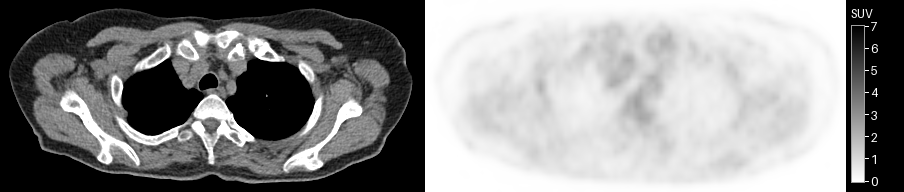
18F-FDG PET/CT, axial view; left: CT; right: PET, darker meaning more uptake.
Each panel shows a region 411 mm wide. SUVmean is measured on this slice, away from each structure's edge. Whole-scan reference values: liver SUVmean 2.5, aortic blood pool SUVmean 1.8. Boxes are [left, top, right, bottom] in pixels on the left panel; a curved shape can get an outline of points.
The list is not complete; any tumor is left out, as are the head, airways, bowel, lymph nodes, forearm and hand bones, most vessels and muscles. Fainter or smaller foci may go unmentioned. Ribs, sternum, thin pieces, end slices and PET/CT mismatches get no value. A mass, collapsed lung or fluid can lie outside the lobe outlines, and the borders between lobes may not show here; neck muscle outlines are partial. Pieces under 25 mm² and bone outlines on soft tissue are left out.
The slice passes through the chest.
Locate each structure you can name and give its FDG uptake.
[{"structure": "left upper lobe", "location": "[226, 60, 312, 139]", "uptake": "SUVmean 0.6, well below the liver"}, {"structure": "right upper lobe", "location": "[123, 62, 202, 133]", "uptake": "SUVmean 0.6, well below the liver"}, {"structure": "left deep back muscles", "location": "[216, 140, 245, 161]", "uptake": "SUVmean 0.9"}, {"structure": "right deep back muscles", "location": "[173, 137, 205, 158]", "uptake": "SUVmean 0.9"}, {"structure": "left clavicle", "location": "[228, 43, 244, 59]"}, {"structure": "right clavicle", "location": "[176, 39, 197, 59]", "uptake": "SUVmean 1.6"}, {"structure": "left scapula", "location": "outline 349,99 356,101 362,111 345,119 320,149 321,164 313,169 303,165 286,168 285,163 293,155 317,144 329,134 339,109", "uptake": "SUVmean 1.1"}, {"structure": "right scapula", "location": "outline 68,91 82,99 93,120 106,133 133,150 137,163 116,147 111,152 111,161 107,163 98,158 101,150 98,140 76,113 61,106", "uptake": "SUVmean 1.1"}, {"structure": "sternum", "location": "[191, 31, 241, 48]"}, {"structure": "vertebrae (parts of two levels)", "location": "[195, 96, 228, 118] and [192, 122, 203, 130] and [218, 122, 243, 145] and [196, 130, 217, 162] and [178, 131, 191, 139]", "uptake": "SUVmean 2.1"}, {"structure": "right ribs", "location": "[135, 46, 169, 70] and [112, 76, 122, 104] and outline 118,119 144,136 157,136 179,128 177,134 171,138 157,144 146,144 132,138 121,127"}, {"structure": "left ribs", "location": "[252, 39, 283, 61] and [300, 63, 312, 81] and [303, 97, 320, 133] and [228, 114, 253, 140]"}]